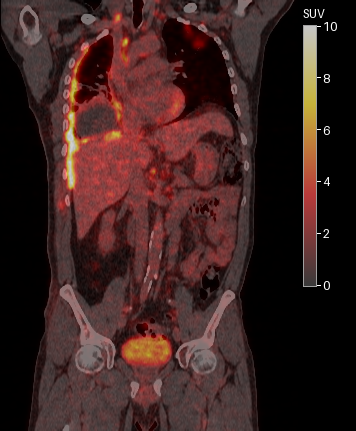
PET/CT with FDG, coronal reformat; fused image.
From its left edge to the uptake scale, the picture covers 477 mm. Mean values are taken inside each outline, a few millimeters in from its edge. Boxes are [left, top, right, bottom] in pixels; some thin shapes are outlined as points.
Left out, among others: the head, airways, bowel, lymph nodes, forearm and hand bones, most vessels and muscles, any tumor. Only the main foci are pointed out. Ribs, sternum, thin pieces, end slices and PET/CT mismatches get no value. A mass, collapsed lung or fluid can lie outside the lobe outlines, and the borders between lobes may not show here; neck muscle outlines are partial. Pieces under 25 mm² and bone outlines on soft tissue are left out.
The plane lies in the middle of the trunk.
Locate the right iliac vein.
At [117, 315, 126, 329].
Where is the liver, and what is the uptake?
At [68, 133, 152, 239] and [155, 112, 233, 160]; mean SUV 2.3 away from the focus.
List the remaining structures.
Heart muscle: [159, 86, 184, 121]; mean SUV 3.3, above the liver
Left iliopsoas muscle: [175, 289, 219, 340] and [203, 367, 222, 396]; mean SUV 0.6
Right femur: [75, 345, 103, 372] and [62, 425, 68, 430]; mean SUV 0.5
Pancreas: [173, 171, 193, 186]; mean SUV 1.7, below the liver
Right atrium: [123, 103, 139, 119]; mean SUV 2.2, similar to the liver
Right common iliac artery: [140, 274, 152, 301]; mean SUV 1.4, below the liver
Right gluteus minimus: [62, 300, 76, 344]; mean SUV 0.6
Right lobe of the thyroid: [125, 0, 131, 12]
Left iliac artery: [168, 300, 174, 304]
Right iliopsoas muscle: [76, 279, 123, 336] and [71, 375, 86, 393]; mean SUV 0.7
Upper lobe of the left lung: [162, 19, 226, 95] and [192, 26, 201, 33]; mean SUV 0.5, well below the liver
Left gluteus minimus: [216, 307, 232, 353]; mean SUV 0.6
IVC: [128, 157, 147, 276] and [122, 116, 141, 149]; mean SUV 1.9, below the liver
Portal or splenic vein: [170, 182, 175, 186]
Aorta: [147, 210, 163, 273] and [129, 37, 158, 61]; mean SUV 1.6, below the liver
Right gluteus medius: [46, 309, 63, 351]; mean SUV 0.7
Left gluteus medius: [223, 317, 240, 348]; mean SUV 0.5
Left iliac vein: [172, 328, 179, 340]
Right clavicle: [81, 13, 94, 23]; mean SUV 0.2
Pulmonary artery: [129, 58, 166, 80]; mean SUV 1.7, below the liver
Left humerus: [235, 0, 251, 16]
Left iliac bone and acetabulum: outline 225,290 231,290 234,297 224,305 219,315 213,330 212,344 195,349 194,353 189,356 187,366 180,366 176,361 176,350 180,348 182,343 192,339 199,339 203,336 209,320 220,306 220,298; mean SUV 1.0
Middle lobe of the right lung: [73, 88, 98, 102] and [100, 86, 111, 100] and [72, 105, 77, 111]
Left ribs: [178, 19, 187, 23] and [198, 24, 205, 31] and [215, 37, 219, 44] and [222, 51, 227, 59] and [228, 67, 232, 76] and [231, 84, 235, 93] and [234, 105, 238, 115] and [241, 133, 245, 145] and [244, 161, 247, 170] and [241, 197, 244, 205]
Right iliac bone and acetabulum: outline 67,283 83,316 95,333 110,339 114,347 114,361 110,368 106,364 107,358 102,351 88,348 81,344 80,324 71,305 60,295 60,289; mean SUV 1.0
Bladder: [121, 341, 171, 366]; SUV up to 6.8 here
Stomach with its contents: [192, 142, 218, 185]; mean SUV 1.9, below the liver
Left atrium: [131, 82, 167, 115]; mean SUV 1.9, below the liver
Left lobe of the thyroid: [144, 0, 151, 12]
Right ribs: [97, 30, 106, 38] and [81, 43, 86, 50] and [69, 58, 73, 68] and [65, 75, 69, 83] and [64, 90, 67, 98] and [63, 105, 67, 113] and [63, 120, 67, 130] and [62, 144, 66, 155] and [63, 169, 66, 179] and [65, 195, 69, 205]
Left femur: [191, 349, 215, 374]; mean SUV 0.4
Right kidney: [98, 210, 114, 250]; mean SUV 1.9, below the liver
Right humerus: [20, 4, 40, 46]; mean SUV 0.5
Right pubis: [131, 380, 138, 396]
Upper lobe of the right lung: [75, 36, 111, 89]; mean SUV 0.9, well below the liver
Left pubis: [153, 379, 160, 394]
Left clavicle: [184, 4, 195, 12]
Lower lobe of the left lung: outline 208,75 227,75 236,117 220,104 216,96 204,95 198,99 193,110 180,119 173,121 179,118 185,110 186,94 189,93 195,82; mean SUV 0.5, well below the liver
Left ventricle: [161, 94, 174, 113]
Right iliac artery: [123, 307, 130, 310]
Increased uptake in the chest, right of the midline, next to the liver and the upper lobe of the right lung covers [64, 47, 89, 188] (peak above the display maximum of SUV 10). Focal uptake in the chest, right of the midline, at [120, 37, 128, 65]: SUV up to 7.4 here. Focal uptake at the edge of the liver, at [104, 131, 121, 141]: SUV up to 7.2 here. A focus of increased uptake lies in the lower neck or upper chest, right of the midline, at [114, 13, 120, 21]; SUV up to 6.5 here. There is a focus of increased uptake at the edge of the middle lobe of the right lung (SUV up to 4.6 here), at [109, 97, 113, 106]. Focal uptake in the chest, right of the midline, next to the upper lobe of the right lung, at [108, 67, 111, 78]: SUV up to 4.1 here.
Further areas of uptake in the abdomen or pelvis: [151, 169, 155, 173]; SUV up to 5.7 here.